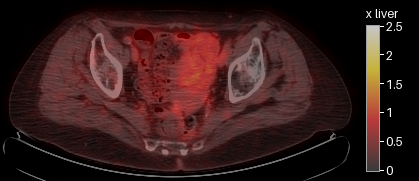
[18F]FDG PET/CT, axial view; PET fused with CT.
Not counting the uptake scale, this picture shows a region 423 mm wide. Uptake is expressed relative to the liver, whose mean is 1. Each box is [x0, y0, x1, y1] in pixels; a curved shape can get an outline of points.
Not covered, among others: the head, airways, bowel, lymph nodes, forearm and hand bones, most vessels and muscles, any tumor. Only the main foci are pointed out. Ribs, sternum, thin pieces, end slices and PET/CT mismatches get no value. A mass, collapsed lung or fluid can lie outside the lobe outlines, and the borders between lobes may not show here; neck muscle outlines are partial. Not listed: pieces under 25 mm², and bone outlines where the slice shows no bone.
Pelvis.
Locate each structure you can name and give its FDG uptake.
Left external iliac artery: [222, 42, 229, 53]. Right external iliac artery: [124, 37, 131, 44]. Left external iliac or femoral vein: [217, 53, 224, 66]. Right external iliac vein at [131, 49, 137, 61]. Left gluteus maximus outline 305,94 307,107 298,117 251,129 220,146 211,145 214,135 232,121: about 0.2 x liver. Right gluteus maximus outline 45,86 126,123 140,138 141,146 132,146 97,129 64,123 49,117 42,107: about 0.3 x liver. Left gluteus medius, [271, 41, 307, 101], about 0.2 x liver. Right gluteus medius, [44, 35, 83, 95], about 0.3 x liver. Left gluteus minimus outline 269,39 276,44 279,73 269,89 252,100 250,98 260,87 268,69 266,42: about 0.2 x liver. Right gluteus minimus outline 80,33 86,36 84,59 98,89 87,82 74,61 75,42: about 0.3 x liver. Left iliopsoas muscle outline 257,26 262,28 260,34 251,40 241,55 228,61 228,51 240,38: about 0.3 x liver. Right iliopsoas muscle, outline 95,24 101,25 127,51 127,60 123,64 110,54 102,36 94,29, about 0.3 x liver. The left iliac bone and acetabulum are at [228, 38, 264, 102], about 0.2 x liver. Right iliac bone, [90, 34, 121, 97], about 0.3 x liver. The sacrum is at [144, 139, 187, 154] and [192, 141, 202, 149].